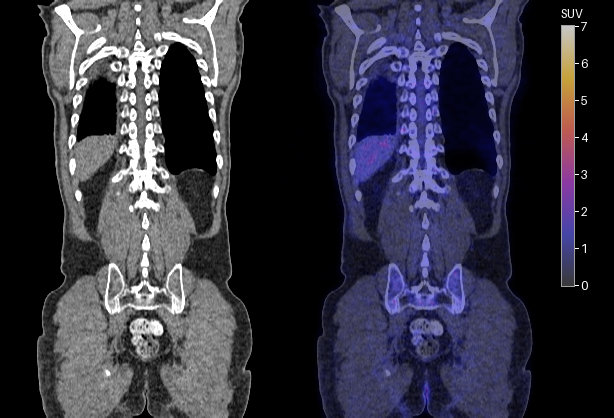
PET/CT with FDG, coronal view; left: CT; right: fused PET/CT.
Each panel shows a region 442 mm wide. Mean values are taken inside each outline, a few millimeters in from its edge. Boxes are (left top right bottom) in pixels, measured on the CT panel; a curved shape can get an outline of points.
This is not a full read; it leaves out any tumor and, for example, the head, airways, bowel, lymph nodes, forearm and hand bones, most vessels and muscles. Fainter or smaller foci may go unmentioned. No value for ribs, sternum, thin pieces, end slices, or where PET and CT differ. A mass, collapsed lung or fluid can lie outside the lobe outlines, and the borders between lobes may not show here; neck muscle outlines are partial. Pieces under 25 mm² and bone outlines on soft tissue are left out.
The plane lies in the back part of the trunk.
The liver is at (76 137 114 181), SUVmean 1.6. The left lower lobe is at (158 49 215 171), SUVmean 0.3. Right lower lobe (77 84 114 138): SUVmean 0.6. The left upper lobe is at (170 43 187 51). Left deep back muscles (149 197 187 284) and (141 4 159 46): SUVmean 0.6. The right deep back muscles are at (101 195 142 284) and (116 9 134 48), SUVmean 0.6. Left gluteus maximus (163 279 232 417): SUVmean 0.5. Right gluteus maximus, (56 276 129 417), SUVmean 0.5. Left gluteus medius at (184 268 196 286). The right gluteus medius is at (96 266 105 284). Left ilium, (166 264 184 312), SUVmean 1.4. Right ilium, (105 262 123 312), SUVmean 1.3. The right ischium is at (105 369 109 376). Sacrum (118 281 173 312): SUVmean 1.1. Left scapula outline 214,0 222,0 216,7 210,24 217,64 215,85 210,80 214,76 213,45 210,34 207,28 200,23 191,23 190,21 186,23 188,19 200,19 205,15 214,5: SUVmean 0.9. Right scapula outline 62,4 68,7 75,25 80,30 84,30 88,36 99,26 92,40 84,33 78,37 73,54 72,87 70,87 69,71 76,37 63,19 55,12 55,7: SUVmean 0.6. The vertebrae (parts of 17 levels) are at (134 6 140 10) and (136 19 139 25) and (135 30 140 38) and (154 34 159 42) and (134 41 143 50) and (118 47 157 63) and (142 62 153 72) and (122 64 135 76) and (126 75 134 87) and (144 75 150 87) and (130 94 134 104) and (146 94 150 104) and (130 109 135 119) and (146 109 150 119) and (129 124 136 138) and (146 124 153 138) and (144 139 156 158) and (127 141 138 160) and (126 157 157 188) and (129 180 134 192) and (152 180 169 192) and (135 191 153 207) and (154 202 159 211) and (130 204 132 211) and (142 214 147 228) and (143 234 148 248) and (141 253 147 265) and (143 268 146 276), SUVmean 1.2. The right ribs are at (87 37 104 53) and outline 103,47 115,47 117,49 116,55 115,53 109,53 108,55 97,57 82,71 82,74 79,74 79,69 83,62 94,58 and (111 62 121 70) and (118 73 125 85) and (76 79 86 89) and (121 90 127 102) and (73 96 81 108) and (122 107 128 117) and (71 114 77 126) and (121 124 127 132) and (68 135 74 147) and (119 144 125 153) and (69 159 74 173) and (112 171 123 181) and (75 191 79 200). The left ribs are at outline 163,32 166,34 169,32 170,34 175,34 182,39 190,39 198,45 201,53 180,40 164,38 162,36 and (157 47 167 55) and (197 60 206 70) and (154 60 160 68) and (152 73 157 83) and (202 77 209 87) and (151 90 157 100) and (205 92 213 104) and (152 107 158 115) and (209 109 215 121) and (154 124 160 132) and (214 131 218 141) and (157 144 162 151) and (217 156 221 168) and (160 169 167 177) and (214 186 218 198).